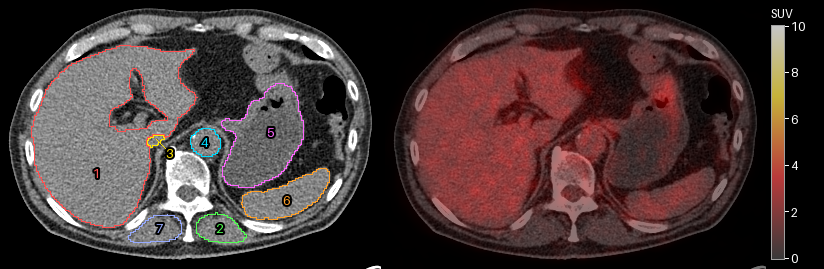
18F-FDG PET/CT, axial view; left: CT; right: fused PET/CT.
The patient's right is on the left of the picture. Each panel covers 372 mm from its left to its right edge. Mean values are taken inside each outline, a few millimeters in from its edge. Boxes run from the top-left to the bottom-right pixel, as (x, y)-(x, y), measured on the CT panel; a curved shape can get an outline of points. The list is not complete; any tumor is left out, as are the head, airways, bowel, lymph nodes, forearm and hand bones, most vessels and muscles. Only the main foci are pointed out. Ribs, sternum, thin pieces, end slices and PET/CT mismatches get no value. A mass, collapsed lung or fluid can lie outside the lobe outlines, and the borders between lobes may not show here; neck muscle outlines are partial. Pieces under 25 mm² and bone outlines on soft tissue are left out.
The slice passes through the abdomen.
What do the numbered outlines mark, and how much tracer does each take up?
1: liver, SUVmean 2.2
2: left deep back muscles, SUVmean 0.7
3: inferior vena cava
4: aorta, SUVmean 2.1, similar to the liver
5: stomach, SUVmean 1.0, below the liver
6: spleen, SUVmean 1.7, below the liver
7: right deep back muscles, SUVmean 0.6
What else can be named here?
Left upper lobe: (304, 48)-(317, 57)
Portal and splenic vein: (116, 112)-(146, 130)
Vertebrae (parts of two levels): (161, 146)-(210, 222) and (184, 226)-(192, 241); SUVmean 1.6
Right ribs: (68, 52)-(76, 59) and (30, 89)-(41, 110) and (25, 140)-(32, 164) and (47, 197)-(77, 224) and (125, 210)-(146, 228)
Left ribs: (318, 46)-(332, 56) and (348, 80)-(357, 99) and (348, 129)-(357, 148) and (328, 178)-(341, 199) and (244, 222)-(281, 231)